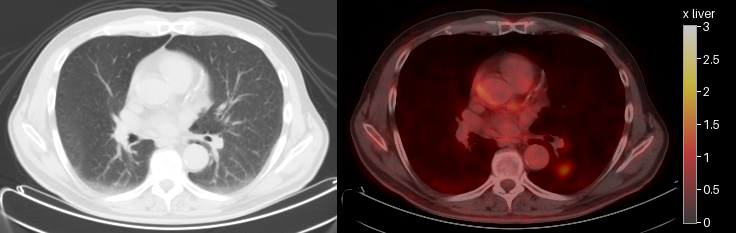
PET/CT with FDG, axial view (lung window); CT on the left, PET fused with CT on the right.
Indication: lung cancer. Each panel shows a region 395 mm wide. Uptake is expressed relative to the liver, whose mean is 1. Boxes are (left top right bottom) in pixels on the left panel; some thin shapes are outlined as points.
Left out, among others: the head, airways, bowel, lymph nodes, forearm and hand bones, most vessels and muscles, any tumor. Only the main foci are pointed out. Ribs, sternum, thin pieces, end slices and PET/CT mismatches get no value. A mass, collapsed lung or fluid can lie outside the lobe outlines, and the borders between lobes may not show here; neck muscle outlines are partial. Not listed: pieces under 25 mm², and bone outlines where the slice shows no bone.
The slice passes through the chest.
[{"structure": "left lower lobe", "location": "(189 127 263 192)", "uptake": "mean uptake 0.5 times the liver's"}, {"structure": "right lower lobe", "location": "(73 140 156 192)", "uptake": "mean uptake 0.4 times the liver's"}, {"structure": "right middle lobe", "location": "(71 78 129 148)", "uptake": "mean uptake 0.4 times the liver's"}, {"structure": "left upper lobe", "location": "(165 35 282 163)", "uptake": "mean uptake 0.2 times the liver's"}, {"structure": "right upper lobe", "location": "outline 168,33 170,36 161,46 136,63 129,80 110,82 102,78 87,77 71,92 71,113 76,130 90,149 72,167 60,141 54,109 60,69 68,55 77,46 98,36 157,37", "uptake": "mean uptake 0.2 times the liver's"}, {"structure": "left atrium", "location": "(154 114 176 135)"}, {"structure": "right atrium", "location": "(130 74 137 89)"}, {"structure": "aorta", "location": "(136 78 170 104) and (183 143 208 169)", "uptake": "mean uptake 0.9 times the liver's"}, {"structure": "junction of the right ventricular outflow tract and the main pulmonary artery", "location": "(160 56 192 91)", "uptake": "mean uptake 0.6 times the liver's"}, {"structure": "pulmonary artery", "location": "(121 125 133 134) and (216 140 221 145)"}, {"structure": "left deep back muscles", "location": "(172 196 210 211)", "uptake": "mean uptake 0.3 times the liver's"}, {"structure": "right deep back muscles", "location": "(130 196 164 212)", "uptake": "mean uptake 0.4 times the liver's"}, {"structure": "left scapula", "location": "outline 309,137 311,137 311,139 308,144 277,171 291,151"}, {"structure": "right scapula", "location": "(22 124 45 149)"}, {"structure": "sternum", "location": "(156 22 186 34)"}, {"structure": "vertebrae (parts of two levels)", "location": "(153 153 179 179) and (152 175 165 191) and (169 179 181 192) and (160 193 176 205)"}, {"structure": "right ribs", "location": "(92 27 108 35) and (54 51 67 71) and (48 89 54 113) and outline 54,131 57,134 62,152 66,159 69,173 58,155 54,143 and outline 150,176 153,182 139,195 121,200 113,200 111,198 136,189"}, {"structure": "left ribs", "location": "(241 35 262 47) and (279 71 287 86) and (284 105 291 123) and (262 136 285 177) and outline 183,173 190,183 201,190 225,198 212,199 194,194 180,182"}]
A focus of increased uptake lies in the left lung field, in or next to the left lower lobe, at (219 166 227 174); peak uptake 1.7 times the liver's mean.